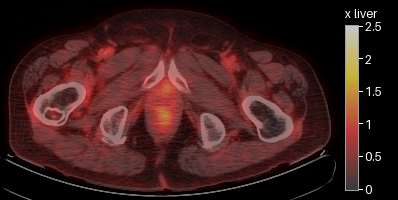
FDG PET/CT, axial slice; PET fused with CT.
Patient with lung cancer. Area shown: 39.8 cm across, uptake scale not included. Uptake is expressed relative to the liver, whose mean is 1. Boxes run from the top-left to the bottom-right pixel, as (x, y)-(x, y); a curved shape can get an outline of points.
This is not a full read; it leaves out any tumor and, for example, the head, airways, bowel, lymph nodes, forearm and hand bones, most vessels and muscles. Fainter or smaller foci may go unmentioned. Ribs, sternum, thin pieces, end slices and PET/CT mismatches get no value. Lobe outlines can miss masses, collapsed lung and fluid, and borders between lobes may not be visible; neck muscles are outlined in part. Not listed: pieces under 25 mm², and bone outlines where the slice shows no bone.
Pelvic level.
Outlined structures:
- Left gluteus maximus: (180, 142)-(274, 174); mean uptake 0.3 times the liver's
- Right gluteus maximus: (34, 126)-(143, 173); mean uptake 0.4 times the liver's
- Left iliopsoas: (246, 71)-(264, 91); mean uptake 0.3 times the liver's
- Right iliopsoas: (71, 60)-(88, 77); mean uptake 0.4 times the liver's
- Left ischium: (200, 113)-(224, 149); mean uptake 0.2 times the liver's
- Left pubic bone: (168, 60)-(189, 92); mean uptake 0.5 times the liver's
- Right ischium: (100, 106)-(126, 144); mean uptake 0.3 times the liver's
- Right pubic bone: (143, 61)-(163, 88)
- Left femur: (242, 94)-(292, 142); mean uptake 0.2 times the liver's
- Right femur: (33, 81)-(86, 125); mean uptake 0.3 times the liver's